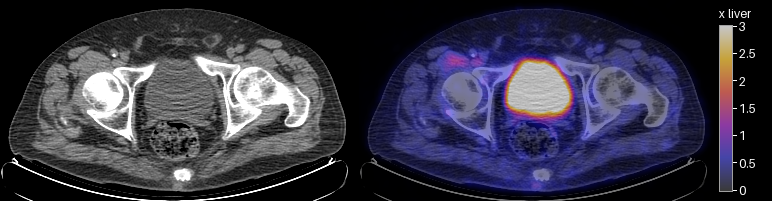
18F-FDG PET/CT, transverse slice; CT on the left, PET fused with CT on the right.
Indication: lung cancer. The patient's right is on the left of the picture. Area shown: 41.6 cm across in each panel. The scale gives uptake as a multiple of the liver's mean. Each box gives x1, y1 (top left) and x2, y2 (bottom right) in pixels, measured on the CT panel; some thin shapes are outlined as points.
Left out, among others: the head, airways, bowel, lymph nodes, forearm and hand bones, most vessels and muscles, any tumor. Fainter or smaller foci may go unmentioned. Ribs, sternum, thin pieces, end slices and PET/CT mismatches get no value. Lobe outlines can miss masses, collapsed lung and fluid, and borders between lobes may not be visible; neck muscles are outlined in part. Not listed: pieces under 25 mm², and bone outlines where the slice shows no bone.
Pelvis.
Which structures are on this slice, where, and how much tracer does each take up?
Anatomy and uptake:
- Urinary bladder: x1=145 y1=58 x2=213 y2=114; peak above 3 times the liver's mean, the top of the scale
- Left femoral artery: x1=235 y1=44 x2=244 y2=52
- Right external iliac or femoral artery: x1=110 y1=49 x2=117 y2=56
- Left femoral vein: x1=226 y1=48 x2=235 y2=57
- Right external iliac or femoral vein: x1=120 y1=52 x2=128 y2=61
- Left gluteus maximus: outline 308,124 315,127 316,136 304,149 258,157 210,176 203,173 207,163 237,145 290,133; mean uptake 0.4 times the liver's
- Right gluteus maximus: outline 49,132 74,144 111,150 142,160 153,166 158,176 155,179 145,179 100,163 66,158 49,152 39,145 40,139; mean uptake 0.4 times the liver's
- Right gluteus medius: x1=42 y1=92 x2=66 y2=130; mean uptake 0.4 times the liver's
- Right gluteus minimus: x1=62 y1=95 x2=81 y2=118
- Left iliopsoas: x1=246 y1=48 x2=275 y2=70; mean uptake 0.4 times the liver's
- Right iliopsoas: x1=78 y1=51 x2=111 y2=69; mean uptake 1.1 times the liver's
- Left hip bone around the acetabulum: outline 202,59 238,65 239,71 229,84 229,95 234,101 245,102 261,111 226,139 223,137 228,117 222,80 203,70; mean uptake 0.3 times the liver's
- Right hip bone around the acetabulum: x1=90 y1=66 x2=152 y2=139; mean uptake 0.4 times the liver's
- Coccyx or lowest sacrum: x1=174 y1=169 x2=190 y2=180
- Left femur: x1=233 y1=66 x2=308 y2=126; mean uptake 0.1 times the liver's
- Right femur: x1=82 y1=72 x2=122 y2=111; mean uptake 0.2 times the liver's